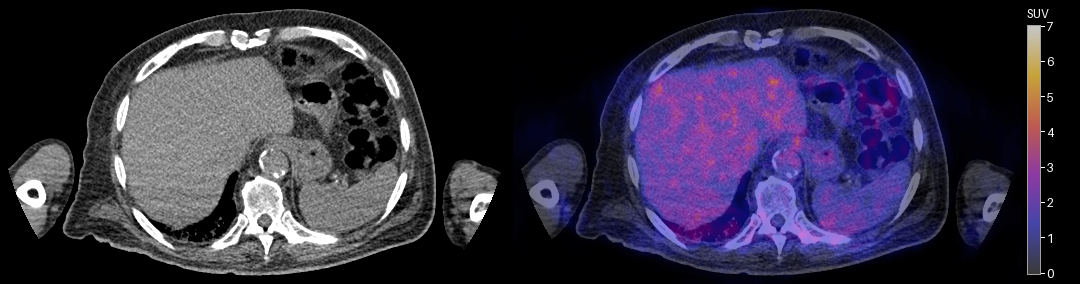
18F-FDG PET/CT, axial slice; left: CT; right: fused PET/CT.
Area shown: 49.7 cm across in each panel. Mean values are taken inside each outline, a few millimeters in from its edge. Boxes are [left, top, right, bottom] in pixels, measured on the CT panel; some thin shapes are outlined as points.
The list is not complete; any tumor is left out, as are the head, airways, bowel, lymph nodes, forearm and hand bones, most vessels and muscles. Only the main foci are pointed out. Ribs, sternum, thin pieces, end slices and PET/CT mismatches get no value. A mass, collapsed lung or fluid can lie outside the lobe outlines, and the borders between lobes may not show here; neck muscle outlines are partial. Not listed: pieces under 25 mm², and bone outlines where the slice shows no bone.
Lower chest and upper abdomen.
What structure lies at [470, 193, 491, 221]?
Left humerus, SUVmean 0.5.
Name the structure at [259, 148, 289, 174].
Aorta, SUVmean 2.1, similar to the liver.
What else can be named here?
Right deep back muscles: [222, 239, 261, 260]; SUVmean 0.9
Vertebrae (parts of two levels): [243, 176, 293, 241] and [257, 235, 272, 252]; SUVmean 1.6
Right ribs: outline 165,50 172,51 169,57 142,80 136,81 140,70 and [117, 96, 127, 130] and [116, 158, 125, 187] and outline 134,210 141,213 158,230 162,238 173,247 166,246 146,231 137,220 and outline 241,214 246,217 247,223 236,241 221,248 211,248 236,225
Spleen: [299, 162, 396, 231]; SUVmean 1.7, below the liver
Liver: [122, 58, 293, 226]; SUVmean 2.3
Right lower lobe: outline 233,173 236,177 230,198 235,215 217,237 213,237 215,227 209,230 211,238 207,240 204,237 201,241 188,240 191,235 186,230 185,236 182,236 182,230 177,238 173,232 170,235 160,231 153,223 165,225 164,228 169,227 172,232 207,218 219,204
Left deep back muscles: [271, 239, 321, 260]; SUVmean 0.9
Right humerus: [17, 180, 45, 207]; SUVmean 0.6
Stomach: [282, 138, 332, 183] and [297, 81, 338, 134]; SUVmean 1.6, below the liver
Left ribs: [338, 35, 366, 58] and [384, 71, 398, 98] and [400, 121, 409, 150] and [379, 173, 406, 221] and outline 285,212 305,229 317,235 330,236 335,240 322,243 301,241 284,222 282,218
Sternum: [241, 33, 265, 48]
Inferior vena cava: [223, 145, 247, 169]; SUVmean 2.4, similar to the liver